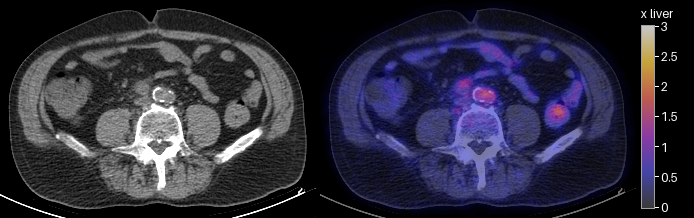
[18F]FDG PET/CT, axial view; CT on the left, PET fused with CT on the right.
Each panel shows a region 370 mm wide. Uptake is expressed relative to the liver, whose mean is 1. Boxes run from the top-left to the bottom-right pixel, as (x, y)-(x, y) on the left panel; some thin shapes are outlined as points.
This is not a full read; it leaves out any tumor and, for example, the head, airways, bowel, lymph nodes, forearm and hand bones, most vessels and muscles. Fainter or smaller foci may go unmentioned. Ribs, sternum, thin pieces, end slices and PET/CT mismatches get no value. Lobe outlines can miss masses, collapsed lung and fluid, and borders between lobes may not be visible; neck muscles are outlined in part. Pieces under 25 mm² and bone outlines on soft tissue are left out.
Lower abdomen, at the iliac crests.
On this slice:
- Aorta: (153, 87)-(171, 100)
- Inferior vena cava: (144, 97)-(149, 102)
- Left deep back muscles: (167, 158)-(212, 197); mean uptake 0.3 times the liver's
- Right deep back muscles: (100, 158)-(154, 196); mean uptake 0.3 times the liver's
- Left psoas: (186, 106)-(217, 145); mean uptake 0.3 times the liver's
- Right psoas: (97, 110)-(130, 145); mean uptake 0.3 times the liver's
- Left ilium: outline (256, 129) (260, 130) (260, 134) (242, 150) (223, 161) (217, 156)
- Right ilium: (70, 138)-(87, 154)
- Vertebrae (parts of two levels): outline (152, 106) (172, 109) (179, 120) (182, 138) (192, 152) (182, 155) (177, 151) (163, 161) (164, 185) (160, 188) (156, 162) (150, 154) (138, 160) (132, 154) (113, 150) (130, 146) (135, 141) (137, 123) (142, 114) and (144, 155)-(151, 162); mean uptake 0.6 times the liver's